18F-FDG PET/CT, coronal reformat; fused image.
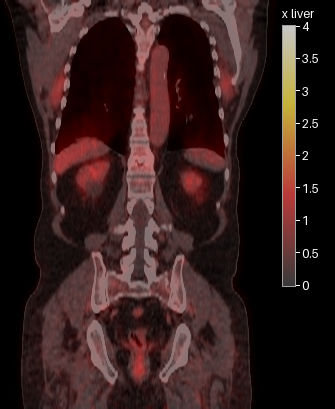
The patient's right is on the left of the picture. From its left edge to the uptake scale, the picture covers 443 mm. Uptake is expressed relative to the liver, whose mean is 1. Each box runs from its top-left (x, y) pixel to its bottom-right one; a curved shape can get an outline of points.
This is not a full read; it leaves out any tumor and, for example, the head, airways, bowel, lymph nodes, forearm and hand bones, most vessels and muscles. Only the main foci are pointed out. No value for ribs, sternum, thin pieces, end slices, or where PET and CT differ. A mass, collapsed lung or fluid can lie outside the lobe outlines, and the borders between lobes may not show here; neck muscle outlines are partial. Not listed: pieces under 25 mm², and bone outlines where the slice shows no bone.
The plane lies in the back part of the trunk.
[{"structure": "left kidney", "location": "(181, 172) to (201, 193)"}, {"structure": "right kidney", "location": "(75, 162) to (108, 196)", "uptake": "mean uptake 0.9 times the liver's"}, {"structure": "liver", "location": "(56, 137) to (108, 174)", "uptake": "here 1.0 times the whole liver's mean"}, {"structure": "left lower lobe", "location": "(168, 66) to (223, 155)", "uptake": "mean uptake 0.3 times the liver's"}, {"structure": "right lower lobe", "location": "(56, 59) to (134, 152)", "uptake": "mean uptake 0.3 times the liver's"}, {"structure": "left upper lobe", "location": "(158, 16) to (212, 86)", "uptake": "mean uptake 0.2 times the liver's"}, {"structure": "right upper lobe", "location": "(72, 19) to (134, 77)", "uptake": "mean uptake 0.2 times the liver's"}, {"structure": "spleen", "location": "(184, 147) to (224, 171)", "uptake": "mean uptake 0.6 times the liver's"}, {"structure": "aorta", "location": "(150, 44) to (170, 146)", "uptake": "mean uptake 0.8 times the liver's"}, {"structure": "left deep back muscles", "location": "(150, 0) to (162, 8) and (162, 247) to (172, 255)"}, {"structure": "right deep back muscles", "location": "(122, 0) to (137, 11)", "uptake": "mean uptake 0.4 times the liver's"}, {"structure": "left gluteus maximus", "location": "(211, 300) to (233, 408)", "uptake": "mean uptake 0.3 times the liver's"}, {"structure": "right gluteus maximus", "location": "(43, 300) to (61, 377)", "uptake": "mean uptake 0.3 times the liver's"}, {"structure": "left gluteus medius", "location": "(183, 262) to (214, 324)", "uptake": "mean uptake 0.3 times the liver's"}, {"structure": "right gluteus medius", "location": "(60, 256) to (93, 311)", "uptake": "mean uptake 0.3 times the liver's"}, {"structure": "left psoas", "location": "(156, 187) to (168, 221)"}, {"structure": "right psoas", "location": "(110, 184) to (124, 224)"}, {"structure": "left hip bone", "location": "(159, 325) to (190, 383)", "uptake": "mean uptake 0.4 times the liver's"}, {"structure": "left ilium", "location": "(170, 256) to (185, 311)", "uptake": "mean uptake 0.5 times the liver's"}, {"structure": "right hip bone", "location": "(86, 322) to (116, 383)", "uptake": "mean uptake 0.4 times the liver's"}, {"structure": "right ilium", "location": "(91, 253) to (106, 311)", "uptake": "mean uptake 0.4 times the liver's"}, {"structure": "sacrum", "location": "(105, 272) to (171, 305)", "uptake": "mean uptake 0.5 times the liver's"}, {"structure": "right clavicle", "location": "(78, 0) to (90, 5)"}, {"structure": "right humerus", "location": "(41, 0) to (64, 15)", "uptake": "mean uptake 0.4 times the liver's"}, {"structure": "left scapula", "location": "outline (202, 0) (233, 0) (235, 3) (233, 18) (241, 53) (239, 74) (235, 83) (232, 83) (232, 78) (235, 77) (237, 71) (236, 59) (225, 22) (217, 11) (211, 11) (210, 8) (206, 8)", "uptake": "mean uptake 0.3 times the liver's"}, {"structure": "right scapula", "location": "(48, 3) to (83, 33)", "uptake": "mean uptake 0.4 times the liver's"}, {"structure": "vertebrae (parts of 14 levels)", "location": "(138, 3) to (151, 15) and (122, 9) to (140, 21) and (149, 9) to (165, 21) and (133, 22) to (154, 43) and (138, 41) to (150, 55) and (138, 56) to (146, 68) and (133, 109) to (145, 124) and (130, 125) to (147, 143) and (130, 144) to (152, 158) and (126, 159) to (154, 177) and (127, 178) to (154, 196) and (144, 197) to (153, 211) and (127, 200) to (135, 211) and (114, 219) to (135, 246) and outline (149, 219) (153, 219) (158, 228) (160, 225) (170, 225) (170, 230) (159, 230) (158, 233) (155, 230) (152, 231) (151, 249) (145, 246) (145, 228) (148, 227) and (122, 237) to (126, 249) and (153, 240) to (157, 249) and (125, 250) to (135, 264) and (144, 250) to (154, 264) and (120, 256) to (132, 271) and (144, 262) to (157, 274)", "uptake": "mean uptake 0.7 times the liver's"}, {"structure": "right ribs", "location": "(105, 12) to (117, 15) and (128, 25) to (134, 30) and (80, 28) to (86, 36) and (70, 47) to (75, 55) and (64, 66) to (69, 74) and (64, 78) to (69, 90) and (61, 97) to (65, 108) and (56, 119) to (59, 127) and (51, 144) to (54, 152) and (52, 172) to (55, 183) and (61, 206) to (63, 211)"}, {"structure": "left ribs", "location": "(168, 6) to (189, 15) and (201, 22) to (208, 30) and (155, 25) to (158, 30) and (210, 37) to (214, 46) and (212, 50) to (217, 58) and (214, 69) to (219, 77) and (215, 87) to (220, 96) and (219, 109) to (223, 118) and (224, 134) to (227, 146) and (225, 169) to (228, 180)"}]